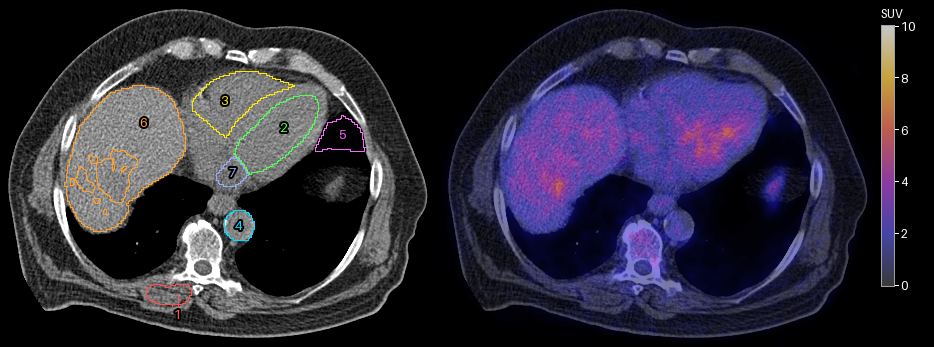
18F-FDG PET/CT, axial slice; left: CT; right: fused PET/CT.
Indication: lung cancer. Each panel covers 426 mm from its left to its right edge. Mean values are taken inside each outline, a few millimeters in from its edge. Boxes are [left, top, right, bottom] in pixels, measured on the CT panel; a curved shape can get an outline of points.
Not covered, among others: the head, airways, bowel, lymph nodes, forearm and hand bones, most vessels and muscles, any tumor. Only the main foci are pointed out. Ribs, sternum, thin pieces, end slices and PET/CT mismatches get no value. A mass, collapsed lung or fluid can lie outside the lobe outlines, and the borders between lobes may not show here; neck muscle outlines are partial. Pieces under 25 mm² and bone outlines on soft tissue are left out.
Level of the lung bases and upper abdomen.
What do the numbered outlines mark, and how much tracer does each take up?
1: right deep back muscles, SUVmean 0.8
2: left ventricle, SUVmean 3.6
3: right ventricle, SUVmean 2.1
4: aorta, SUVmean 1.8
5: left upper lobe, SUVmean 0.4
6: liver, SUVmean 2.9
7: left atrium, SUVmean 2.4
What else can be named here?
Left lower lobe: [236, 150, 368, 294]; SUVmean 0.3
Right lower lobe: [67, 176, 209, 278]; SUVmean 0.6
Myocardium: outline 295,85 312,85 325,96 326,120 320,137 308,154 285,174 268,183 255,183 250,180 252,173 263,172 277,164 309,134 318,117 318,99 312,94 299,94 279,101 238,139 234,152 230,149 230,132 261,99; SUVmean 2.1
Right atrium: [186, 112, 225, 174]; SUVmean 2.5
Inferior vena cava: [195, 168, 214, 178]
Left deep back muscles: [204, 287, 249, 312]; SUVmean 0.8
Sternum: [227, 50, 246, 61]
Vertebrae (parts of two levels): outline 199,219 208,222 222,241 218,274 226,281 234,282 232,295 212,281 201,283 186,278 167,283 167,276 187,268 189,259 183,236 186,228 197,224 and [193, 285, 202, 294]; SUVmean 2.7
Right ribs: outline 124,67 128,67 121,70 120,75 123,76 128,73 125,77 113,84 105,94 98,98 92,98 93,93 102,82 and [61, 118, 75, 149] and outline 56,188 60,190 63,199 69,240 80,258 73,251 59,223 55,206
Left ribs: outline 341,87 352,99 365,123 356,120 343,101 333,94 339,93 and [370, 162, 380, 198] and outline 360,233 362,233 362,238 359,246 345,268 328,283 307,295 333,274 346,255 353,239 and [237, 283, 241, 290]
There is increased uptake at [100, 172, 125, 198] (peak SUV 6.1 in this picture).